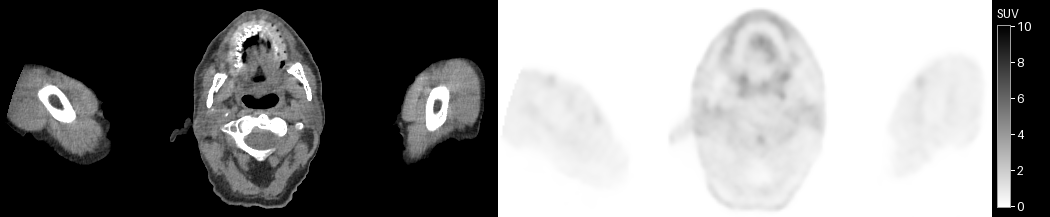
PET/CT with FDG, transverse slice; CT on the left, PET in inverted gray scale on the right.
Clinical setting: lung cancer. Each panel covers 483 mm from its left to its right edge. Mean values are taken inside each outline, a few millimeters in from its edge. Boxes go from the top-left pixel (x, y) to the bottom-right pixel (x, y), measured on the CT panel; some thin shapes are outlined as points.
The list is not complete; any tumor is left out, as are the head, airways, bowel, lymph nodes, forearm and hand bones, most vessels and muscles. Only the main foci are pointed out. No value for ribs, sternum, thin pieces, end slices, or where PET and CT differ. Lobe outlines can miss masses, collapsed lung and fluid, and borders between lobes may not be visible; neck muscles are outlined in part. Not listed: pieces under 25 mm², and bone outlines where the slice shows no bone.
Level of the upper cervical spine.
Left humerus (426, 85) to (448, 130): mean SUV 0.5. Right humerus, (38, 84) to (74, 122), mean SUV 0.6. Cervical vertebrae (parts of two levels) (255, 114) to (273, 130) and outline (246, 116) (251, 117) (252, 125) (242, 141) (256, 151) (272, 150) (263, 159) (257, 159) (239, 147) (235, 138) (223, 130) (225, 125) and (272, 117) to (286, 135) and (295, 123) to (302, 130): mean SUV 1.3.
There is a focus of increased uptake at the level of the upper neck, right of the midline, in front of the spine (SUV up to 3.8 here), at (243, 77) to (248, 84).